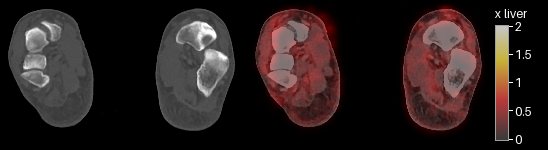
18F-FDG PET/CT, axial slice (bone window); CT on the left, PET fused with CT on the right.
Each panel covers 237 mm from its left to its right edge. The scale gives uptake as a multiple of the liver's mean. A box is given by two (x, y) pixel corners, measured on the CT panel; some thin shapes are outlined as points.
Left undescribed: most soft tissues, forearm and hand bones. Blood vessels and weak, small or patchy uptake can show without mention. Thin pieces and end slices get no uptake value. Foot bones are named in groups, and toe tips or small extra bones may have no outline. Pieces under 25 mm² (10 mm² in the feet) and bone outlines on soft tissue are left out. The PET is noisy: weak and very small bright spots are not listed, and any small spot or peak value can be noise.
The slice passes through the ankles or feet.
On this slice:
- Left tarsal bones: (176, 20)-(228, 99); mean uptake 0.1 times the liver's
- Right tarsal bones: (21, 20)-(60, 88); mean uptake 0.1 times the liver's